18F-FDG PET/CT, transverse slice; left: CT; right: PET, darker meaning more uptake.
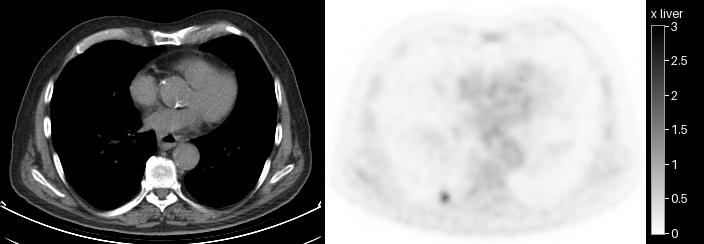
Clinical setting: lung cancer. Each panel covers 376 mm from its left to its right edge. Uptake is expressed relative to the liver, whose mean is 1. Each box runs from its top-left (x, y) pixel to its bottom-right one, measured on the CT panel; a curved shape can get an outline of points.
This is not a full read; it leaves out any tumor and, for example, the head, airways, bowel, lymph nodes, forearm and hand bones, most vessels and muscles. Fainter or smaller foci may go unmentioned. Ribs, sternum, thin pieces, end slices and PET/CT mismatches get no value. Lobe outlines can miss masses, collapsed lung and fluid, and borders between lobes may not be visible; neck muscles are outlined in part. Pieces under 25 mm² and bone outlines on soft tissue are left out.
Chest.
Anatomy and uptake:
- Lower lobe of the left lung: (184, 125) to (275, 207); about 0.2 x liver
- Lower lobe of the right lung: (52, 113) to (156, 209); about 0.2 x liver
- Middle lobe of the right lung: (51, 41) to (162, 122); about 0.2 x liver
- Upper lobe of the left lung: (202, 35) to (275, 131); about 0.1 x liver
- Heart muscle: (191, 72) to (238, 122); about 0.4 x liver
- Left atrium: (146, 105) to (200, 133); about 0.7 x liver
- Right atrium: (128, 68) to (157, 106); about 0.6 x liver
- Left ventricle: (185, 90) to (222, 114)
- Right ventricle: (174, 58) to (216, 85); about 0.5 x liver
- Aorta: (172, 143) to (200, 170) and (160, 77) to (183, 103); about 0.7 x liver
- Left paraspinal muscles: (166, 204) to (203, 221); about 0.3 x liver
- Right paraspinal muscles: (126, 204) to (158, 221); about 0.3 x liver
- Left scapula: (271, 165) to (292, 182)
- Right scapula: (32, 170) to (63, 195)
- Sternum: (152, 32) to (181, 44)
- Vertebrae (parts of two levels): (146, 159) to (176, 188) and (147, 194) to (156, 198) and (167, 194) to (174, 198) and (147, 198) to (176, 209)
- Right ribs: (45, 83) to (52, 102) and (44, 118) to (50, 137) and (54, 154) to (65, 184) and outline (146, 186) (147, 192) (139, 202) (122, 212) (116, 214) (108, 213) (132, 202) (140, 194) (142, 188)
- Left ribs: (275, 81) to (280, 105) and (275, 125) to (281, 145) and (256, 160) to (269, 189) and (176, 185) to (183, 197)